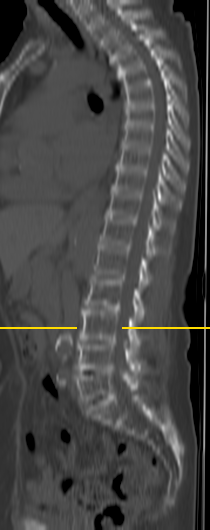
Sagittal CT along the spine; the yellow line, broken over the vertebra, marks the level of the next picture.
The line crosses the L3 vertebral body.
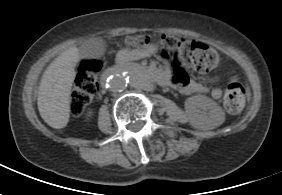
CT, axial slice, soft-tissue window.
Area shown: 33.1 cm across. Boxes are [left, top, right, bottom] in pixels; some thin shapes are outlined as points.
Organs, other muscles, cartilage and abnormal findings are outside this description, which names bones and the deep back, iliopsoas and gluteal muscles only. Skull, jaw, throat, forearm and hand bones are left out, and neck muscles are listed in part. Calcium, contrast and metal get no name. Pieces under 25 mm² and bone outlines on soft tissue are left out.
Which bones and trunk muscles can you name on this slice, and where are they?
| Structure | Location |
|---|---|
| L3 vertebra | outline 126,94 145,97 151,105 148,116 150,120 160,126 141,137 147,159 145,163 141,161 138,142 132,135 125,142 114,139 101,144 117,133 119,127 114,117 114,106 |
| left deep back muscles | [147, 131, 194, 161] |
| right deep back muscles | [82, 144, 139, 167] |
| left psoas | [159, 98, 183, 121] |
| right psoas | [97, 105, 111, 131] |